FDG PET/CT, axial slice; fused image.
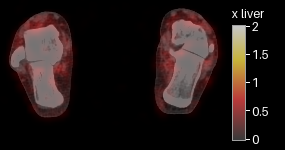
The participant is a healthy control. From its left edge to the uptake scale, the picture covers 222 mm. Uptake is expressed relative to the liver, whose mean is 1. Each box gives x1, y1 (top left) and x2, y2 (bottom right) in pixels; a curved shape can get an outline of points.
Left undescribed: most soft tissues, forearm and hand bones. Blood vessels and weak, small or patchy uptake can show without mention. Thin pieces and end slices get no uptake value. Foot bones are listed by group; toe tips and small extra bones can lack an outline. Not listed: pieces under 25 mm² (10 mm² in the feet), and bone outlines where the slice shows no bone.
Ankle or foot level.
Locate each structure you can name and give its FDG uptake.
| Structure | Location | Uptake |
|---|---|---|
| right fibula | x1=12 y1=46 x2=25 y2=65 | - |
| left tarsal bones | x1=163 y1=20 x2=209 y2=106 | mean uptake 0.1 times the liver's |
| right tarsal bones | x1=24 y1=25 x2=62 y2=107 | mean uptake 0.1 times the liver's |